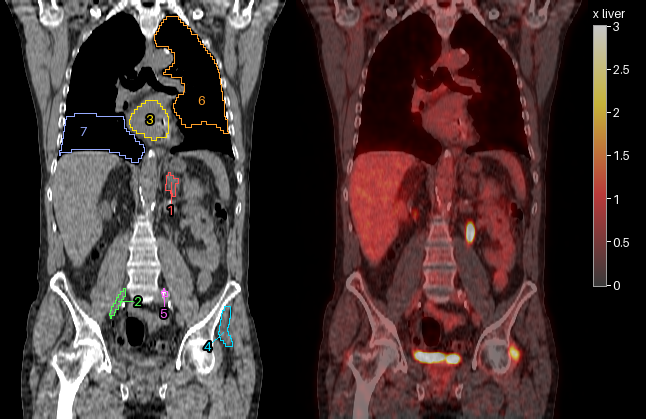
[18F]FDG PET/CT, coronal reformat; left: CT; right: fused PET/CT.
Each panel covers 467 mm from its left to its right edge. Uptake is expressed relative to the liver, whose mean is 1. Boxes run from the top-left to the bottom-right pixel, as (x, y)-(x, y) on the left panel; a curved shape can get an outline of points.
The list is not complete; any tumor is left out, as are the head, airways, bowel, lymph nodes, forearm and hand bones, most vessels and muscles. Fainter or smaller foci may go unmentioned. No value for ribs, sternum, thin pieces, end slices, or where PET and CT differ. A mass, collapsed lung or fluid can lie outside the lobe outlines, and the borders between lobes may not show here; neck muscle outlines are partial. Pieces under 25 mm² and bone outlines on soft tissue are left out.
The plane lies in the middle of the trunk.
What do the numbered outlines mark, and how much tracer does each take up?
1: left adrenal gland
2: right iliac vein
3: left atrium, mean uptake 0.7 times the liver's
4: left gluteus minimus, mean uptake 0.2 times the liver's
5: left iliac artery
6: left upper lobe, mean uptake 0.2 times the liver's
7: right lower lobe, mean uptake 0.3 times the liver's
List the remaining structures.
Right adrenal gland: (118, 163)-(121, 168)
Urinary bladder: (121, 353)-(164, 365); peak above 3 times the liver's mean, the top of the scale
Right kidney: (98, 203)-(111, 218)
Liver: (53, 153)-(118, 268); here 1.0 times the whole liver's mean
Left lower lobe: (171, 122)-(232, 155); mean uptake 0.2 times the liver's
Right middle lobe: (66, 94)-(118, 115); mean uptake 0.2 times the liver's
Right upper lobe: (67, 13)-(144, 102); mean uptake 0.2 times the liver's
Pancreas: (183, 178)-(203, 199); mean uptake 0.7 times the liver's
Spleen: outline (195, 150) (205, 150) (206, 153) (213, 153) (214, 156) (218, 156) (221, 159) (227, 175) (228, 199) (222, 199) (220, 196) (215, 175) (212, 169) (206, 165) (204, 159) (198, 158) (197, 155) (192, 155); mean uptake 0.6 times the liver's
Stomach: (168, 159)-(185, 171); mean uptake 0.6 times the liver's
Myocardium: (169, 134)-(178, 143)
Aorta: (139, 153)-(156, 212) and (152, 50)-(172, 68); mean uptake 0.7 times the liver's
Left iliac vein: (175, 313)-(183, 327) and (154, 294)-(165, 302)
Portal and splenic vein: (183, 178)-(187, 183)
Pulmonary artery: (162, 78)-(181, 90) and (119, 94)-(134, 102)
Left gluteus medius: (232, 300)-(246, 340); mean uptake 0.2 times the liver's
Right gluteus medius: (34, 291)-(60, 352); mean uptake 0.3 times the liver's
Right gluteus minimus: (56, 300)-(74, 349); mean uptake 0.3 times the liver's
Left iliopsoas: outline (162, 241) (168, 241) (172, 247) (175, 247) (180, 256) (188, 272) (191, 290) (198, 310) (201, 309) (203, 303) (213, 300) (222, 291) (219, 302) (213, 306) (211, 312) (208, 312) (196, 324) (187, 324) (168, 290) (160, 255) and (206, 372)-(219, 390); mean uptake 0.2 times the liver's
Right iliopsoas: (74, 238)-(126, 321); mean uptake 0.3 times the liver's
Left ilium and acetabulum: outline (229, 281) (233, 281) (234, 285) (238, 285) (240, 290) (235, 296) (227, 300) (221, 310) (218, 321) (213, 328) (213, 346) (203, 346) (202, 343) (200, 346) (193, 346) (192, 349) (188, 349) (184, 353) (183, 359) (180, 360) (180, 368) (176, 368) (179, 350) (187, 331) (197, 325) (198, 322) (202, 322) (215, 309); mean uptake 0.4 times the liver's
Left inferior pubic (ischiopubic) ramus: (159, 385)-(166, 399)
Right ilium and acetabulum: outline (57, 272) (62, 272) (64, 275) (67, 290) (74, 302) (79, 306) (79, 309) (98, 325) (104, 349) (110, 360) (110, 371) (105, 371) (104, 368) (101, 368) (102, 360) (96, 349) (91, 349) (90, 346) (74, 346) (76, 328) (69, 306) (63, 297) (50, 287) (50, 278) (56, 275); mean uptake 0.4 times the liver's
Right inferior pubic (ischiopubic) ramus and ischium: (121, 385)-(128, 399)
Sacrum: (132, 294)-(151, 302)
Left clavicle: (193, 9)-(202, 18)
Right clavicle: (91, 9)-(99, 18)
Left femur: (184, 344)-(214, 374); mean uptake 0.2 times the liver's
Right femur: (52, 344)-(102, 418); mean uptake 0.3 times the liver's
Left humerus: (230, 0)-(253, 27); mean uptake 0.2 times the liver's
Right humerus: (37, 0)-(62, 27); mean uptake 0.2 times the liver's
Vertebrae (parts of six levels): (125, 0)-(169, 15) and (141, 16)-(157, 30) and (143, 31)-(153, 37) and (132, 222)-(154, 243) and (127, 247)-(159, 265) and (127, 269)-(159, 290); mean uptake 0.6 times the liver's
Right ribs: outline (121, 0) (129, 0) (129, 2) (127, 2) (126, 5) (124, 5) (123, 8) (120, 9) (120, 12) (116, 12) (115, 15) (111, 16) (111, 18) (107, 18) (109, 13) (112, 12) (114, 6) (117, 6) (118, 3) (121, 2) and (83, 31)-(90, 40) and (72, 50)-(77, 55) and (67, 69)-(70, 77) and (64, 88)-(68, 96) and (60, 103)-(64, 112) and (59, 119)-(63, 127) and (57, 134)-(61, 146) and (51, 159)-(55, 174) and (48, 188)-(50, 199) and (53, 225)-(55, 230)
Left ribs: outline (169, 0) (174, 0) (174, 2) (180, 6) (182, 15) (185, 16) (188, 24) (185, 24) (185, 22) (176, 15) (173, 8) (165, 8) (165, 6) (168, 5) and (202, 41)-(209, 49) and (217, 59)-(221, 68) and (221, 78)-(225, 87) and (225, 97)-(229, 105) and (226, 113)-(232, 118) and (228, 125)-(233, 133) and (233, 147)-(237, 158) and (237, 172)-(241, 183) and (236, 203)-(240, 215)
There is increased uptake at (171, 222)-(178, 240) and (214, 347)-(221, 355) (highest among them: peak above 3 times the liver's mean, the top of the scale).